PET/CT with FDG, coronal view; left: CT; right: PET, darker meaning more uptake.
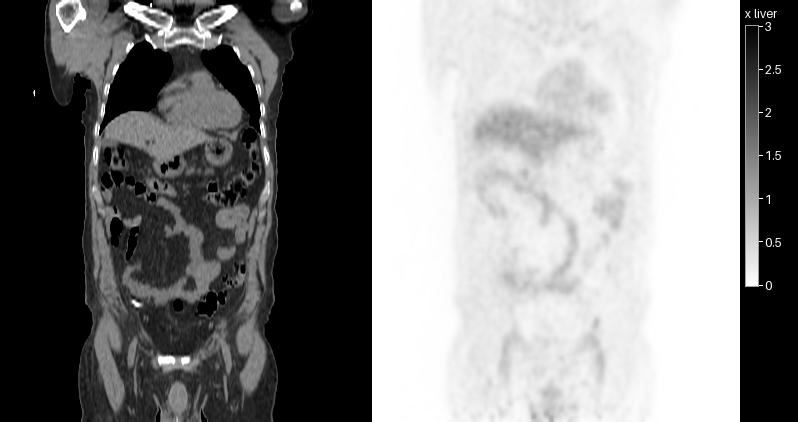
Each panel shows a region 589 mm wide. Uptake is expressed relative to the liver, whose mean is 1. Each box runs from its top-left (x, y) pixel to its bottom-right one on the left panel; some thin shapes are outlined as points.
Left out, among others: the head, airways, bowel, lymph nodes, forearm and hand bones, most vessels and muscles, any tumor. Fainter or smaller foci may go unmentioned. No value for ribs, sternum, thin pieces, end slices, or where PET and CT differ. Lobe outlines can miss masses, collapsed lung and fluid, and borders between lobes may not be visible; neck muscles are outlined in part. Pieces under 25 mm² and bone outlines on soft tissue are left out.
The plane lies in the front part of the trunk.
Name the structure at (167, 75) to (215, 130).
Right ventricle, mean uptake 0.6 times the liver's.
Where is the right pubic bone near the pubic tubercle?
At (158, 356) to (173, 365).
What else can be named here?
Left ribs: (234, 47) to (239, 58) and (248, 66) to (253, 77) and (256, 84) to (260, 96) and (260, 103) to (264, 115) and (260, 125) to (264, 137) and (264, 147) to (268, 165) and (265, 181) to (269, 193)
Myocardium: (202, 91) to (242, 127); mean uptake 0.5 times the liver's
Right middle lobe: (101, 88) to (158, 127); mean uptake 0.3 times the liver's
Right iliopsoas: (105, 325) to (120, 349)
Left upper lobe: outline (218, 47) (230, 47) (231, 50) (234, 50) (240, 65) (248, 69) (251, 83) (257, 94) (257, 102) (259, 103) (259, 130) (254, 124) (250, 124) (251, 113) (248, 112) (246, 106) (240, 102) (235, 93) (225, 87) (221, 78) (216, 77) (212, 69) (207, 68) (203, 62) (202, 50) (217, 50); mean uptake 0.2 times the liver's
Right clavicle: (125, 3) to (171, 30); mean uptake 0.3 times the liver's
Right atrium: (164, 88) to (169, 93)
Right upper lobe: (111, 41) to (171, 90); mean uptake 0.2 times the liver's
Liver: (105, 113) to (211, 158); here 0.9 times the whole liver's mean
Left ventricle: (212, 97) to (236, 124); mean uptake 0.5 times the liver's
Left humerus: (291, 0) to (300, 8)
Left iliopsoas: (239, 322) to (251, 352)
Sternum: (163, 28) to (205, 46)
Pancreas: (186, 169) to (194, 174) and (196, 169) to (201, 174)
Left femoral artery: (221, 341) to (231, 368)
Stomach: (205, 138) to (231, 165) and (152, 156) to (185, 177); mean uptake 0.4 times the liver's
Right femoral artery: (128, 338) to (135, 365)
Right ribs: (126, 44) to (132, 52) and (113, 66) to (118, 74) and (105, 84) to (108, 93) and (101, 103) to (104, 115) and (95, 125) to (98, 133) and (94, 147) to (96, 165)
Gallbladder: (102, 138) to (117, 146)
Left pubic bone near the pubic tubercle: (182, 359) to (188, 365)
Left clavicle: (197, 6) to (235, 30); mean uptake 0.3 times the liver's
Right humerus: (56, 0) to (85, 30); mean uptake 0.2 times the liver's